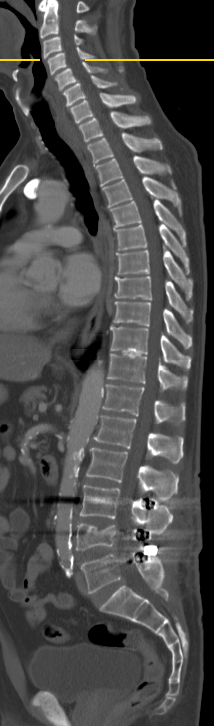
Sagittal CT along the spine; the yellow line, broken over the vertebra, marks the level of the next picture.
Level: C4.
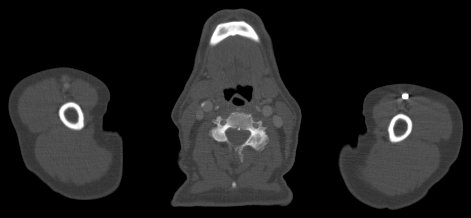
CT, axial slice, bone window.
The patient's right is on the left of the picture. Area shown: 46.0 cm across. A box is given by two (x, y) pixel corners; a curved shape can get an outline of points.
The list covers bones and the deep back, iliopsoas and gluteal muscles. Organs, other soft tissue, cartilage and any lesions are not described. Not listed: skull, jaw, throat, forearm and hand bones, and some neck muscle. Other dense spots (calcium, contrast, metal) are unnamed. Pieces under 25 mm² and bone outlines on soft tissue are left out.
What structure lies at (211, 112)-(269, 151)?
C4.
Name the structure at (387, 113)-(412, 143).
Left humerus.
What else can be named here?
Right humerus: (58, 101)-(84, 130)